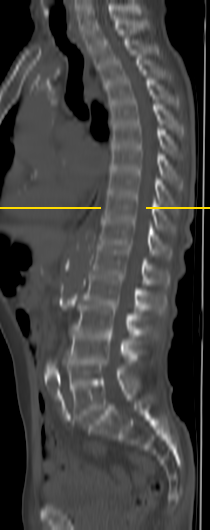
The yellow line on this side view shows where the following axial slice lies.
The line runs through the body of T10.
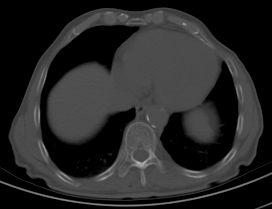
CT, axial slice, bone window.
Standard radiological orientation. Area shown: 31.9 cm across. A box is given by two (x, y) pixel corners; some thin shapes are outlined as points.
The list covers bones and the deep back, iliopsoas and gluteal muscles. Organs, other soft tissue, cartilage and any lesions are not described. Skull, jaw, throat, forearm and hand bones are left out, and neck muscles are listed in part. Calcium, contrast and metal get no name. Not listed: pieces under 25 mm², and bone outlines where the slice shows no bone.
Part of T9: (140, 171)-(144, 183). The T10 vertebra is at (118, 122)-(165, 176). The left 5th rib is at (194, 30)-(213, 47). Left 6th rib at (226, 60)-(237, 76). Left 7th rib at (236, 86)-(242, 103). Left 8th rib at (237, 115)-(242, 134). Left 9th rib at (218, 148)-(235, 169). The left 10th rib is at (181, 169)-(205, 177). The right 6th rib is at (37, 69)-(45, 91). Right 7th rib: (34, 107)-(39, 127). Right 8th rib: (38, 141)-(48, 162). Right 9th rib: (56, 171)-(78, 185). The right 10th rib is at (96, 150)-(124, 180). The sternum is at (127, 18)-(145, 23). The left deep back muscles are at (147, 169)-(184, 186). Right deep back muscles at (106, 170)-(139, 187).